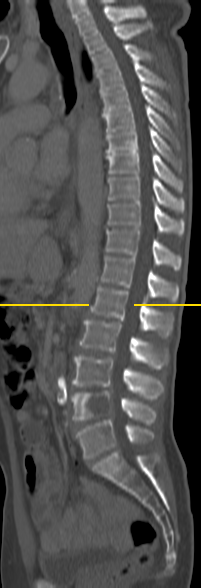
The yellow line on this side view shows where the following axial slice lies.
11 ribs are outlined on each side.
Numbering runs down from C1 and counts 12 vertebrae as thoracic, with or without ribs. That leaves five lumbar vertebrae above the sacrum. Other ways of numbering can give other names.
Level: L1.
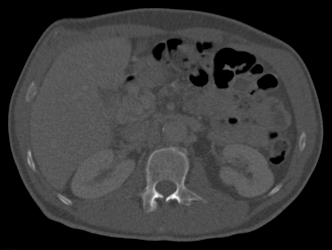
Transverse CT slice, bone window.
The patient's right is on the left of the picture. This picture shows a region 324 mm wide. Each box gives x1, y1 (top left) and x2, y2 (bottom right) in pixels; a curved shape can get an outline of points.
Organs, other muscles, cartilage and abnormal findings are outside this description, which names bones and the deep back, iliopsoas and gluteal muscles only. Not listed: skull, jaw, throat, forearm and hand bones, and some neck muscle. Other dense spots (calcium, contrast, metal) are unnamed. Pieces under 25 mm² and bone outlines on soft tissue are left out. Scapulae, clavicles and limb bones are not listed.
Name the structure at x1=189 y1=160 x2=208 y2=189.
Left psoas muscle.
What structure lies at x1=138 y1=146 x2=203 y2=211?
L1.
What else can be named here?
Right rib 11: x1=57 y1=193 x2=70 y2=203
Left rib 11: x1=269 y1=184 x2=281 y2=194
Right rib 9: x1=26 y1=83 x2=34 y2=99
Left paraspinal muscles: x1=171 y1=201 x2=244 y2=231
Right rib 10: x1=28 y1=150 x2=34 y2=168
Left rib 10: x1=300 y1=132 x2=305 y2=148
Right paraspinal muscles: x1=83 y1=201 x2=161 y2=231
Part of T12: x1=152 y1=201 x2=155 y2=208
Right psoas muscle: x1=128 y1=167 x2=141 y2=189